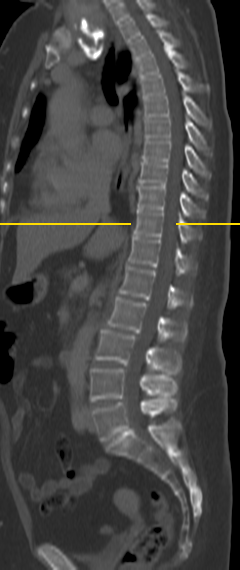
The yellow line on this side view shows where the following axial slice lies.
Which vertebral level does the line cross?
The slice is at T11.
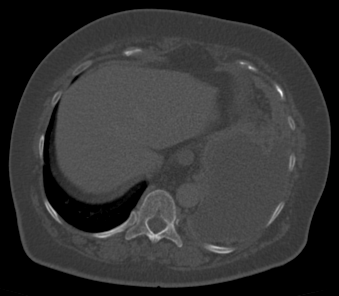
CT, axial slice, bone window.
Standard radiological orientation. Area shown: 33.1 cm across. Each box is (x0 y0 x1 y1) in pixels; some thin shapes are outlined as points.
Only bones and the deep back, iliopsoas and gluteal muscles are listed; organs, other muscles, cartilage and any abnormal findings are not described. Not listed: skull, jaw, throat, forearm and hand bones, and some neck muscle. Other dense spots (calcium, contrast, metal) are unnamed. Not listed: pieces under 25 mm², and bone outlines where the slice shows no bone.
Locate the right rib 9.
At (39 135 43 157).
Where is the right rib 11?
At (93 212 136 237).
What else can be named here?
Left rib 9: (288 155 294 170)
Left paraspinal muscles: (156 243 201 267)
Left rib 7: (276 86 283 99)
Left rib 11: (201 244 232 253)
Right rib 7: (73 61 89 74)
Left rib 10: (265 203 283 227)
T11: (125 190 182 246)
Right rib 8: (51 92 60 105)
Right paraspinal muscles: (99 237 147 259)
Left rib 8: (288 117 294 130)
Right rib 10: (45 200 61 224)